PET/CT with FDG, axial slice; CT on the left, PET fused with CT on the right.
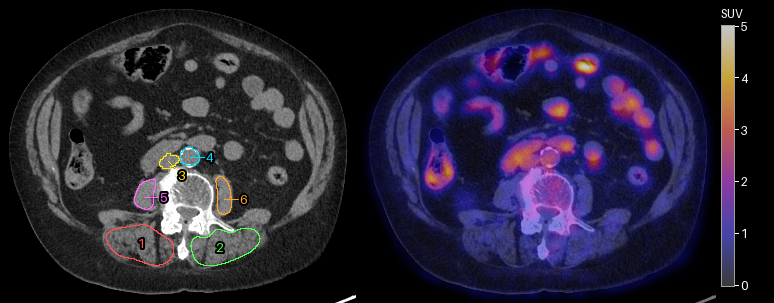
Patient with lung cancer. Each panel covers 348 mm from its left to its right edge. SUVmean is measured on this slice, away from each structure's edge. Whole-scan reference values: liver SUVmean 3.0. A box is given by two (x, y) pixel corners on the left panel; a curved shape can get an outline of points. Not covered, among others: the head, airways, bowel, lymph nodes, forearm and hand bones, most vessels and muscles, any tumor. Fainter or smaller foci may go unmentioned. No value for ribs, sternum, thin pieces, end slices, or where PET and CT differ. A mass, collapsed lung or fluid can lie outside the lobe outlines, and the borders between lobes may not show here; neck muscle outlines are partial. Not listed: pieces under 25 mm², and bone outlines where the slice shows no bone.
Abdominal level.
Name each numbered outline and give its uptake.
1: right deep back muscles, SUVmean about 0.6
2: left deep back muscles, SUVmean about 0.8
3: inferior vena cava
4: aorta, SUVmean about 2.3, below the liver
5: right psoas, SUVmean about 0.9
6: left psoas, SUVmean about 0.9
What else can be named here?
Vertebrae (parts of two levels): (161, 169)-(232, 235) and (168, 219)-(181, 233) and (188, 221)-(200, 232) and (178, 241)-(187, 258); SUVmean about 1.7